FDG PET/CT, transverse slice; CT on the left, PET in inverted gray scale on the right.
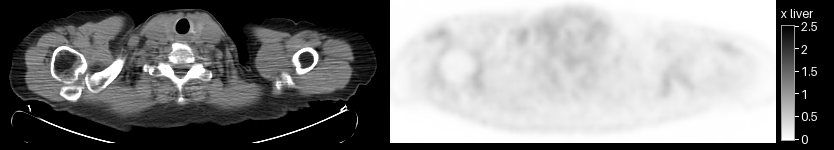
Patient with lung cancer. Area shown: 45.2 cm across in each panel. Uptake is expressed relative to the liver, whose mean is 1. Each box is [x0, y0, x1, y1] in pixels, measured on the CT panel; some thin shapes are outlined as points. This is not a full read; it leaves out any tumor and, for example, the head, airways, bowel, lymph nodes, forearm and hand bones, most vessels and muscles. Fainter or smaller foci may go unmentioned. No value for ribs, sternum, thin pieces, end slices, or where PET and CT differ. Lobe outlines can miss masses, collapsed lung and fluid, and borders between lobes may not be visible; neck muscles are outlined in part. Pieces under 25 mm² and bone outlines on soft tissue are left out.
The slice passes through the thoracic inlet.
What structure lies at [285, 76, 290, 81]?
Left scapula.
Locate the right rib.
At [143, 65, 150, 70].
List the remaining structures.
Right humerus: [51, 46, 85, 83]; about 0.1 x liver
Right clavicle: [85, 62, 120, 88]; about 0.3 x liver
Vertebrae (parts of two levels): [168, 49, 194, 62] and [150, 65, 173, 77] and [187, 67, 211, 80]; about 0.6 x liver
Right scapula: [61, 78, 84, 99]; about 0.3 x liver
Right paraspinal muscles: [151, 78, 173, 99]; about 0.4 x liver
Right lobe of the thyroid: [166, 25, 171, 39]
Left humerus: [293, 47, 318, 73]; about 0.2 x liver
Left lobe of the thyroid: [195, 26, 201, 38]
Left paraspinal muscles: [186, 80, 205, 99]; about 0.4 x liver